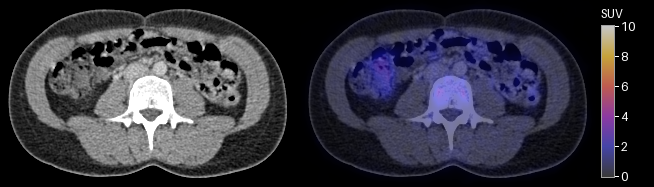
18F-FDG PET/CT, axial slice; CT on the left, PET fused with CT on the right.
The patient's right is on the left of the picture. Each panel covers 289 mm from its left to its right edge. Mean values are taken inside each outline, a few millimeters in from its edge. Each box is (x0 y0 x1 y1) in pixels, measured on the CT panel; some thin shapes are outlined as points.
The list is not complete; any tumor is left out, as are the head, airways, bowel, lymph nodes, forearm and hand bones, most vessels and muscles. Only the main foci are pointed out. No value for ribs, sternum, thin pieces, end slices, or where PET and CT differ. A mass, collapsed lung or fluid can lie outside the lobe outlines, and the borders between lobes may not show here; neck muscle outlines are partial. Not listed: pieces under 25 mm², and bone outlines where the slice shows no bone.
The slice passes through the abdomen.
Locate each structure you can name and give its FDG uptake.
Aorta at (153 61 166 74). The inferior vena cava is at (125 62 147 77). Left deep back muscles (156 124 218 163): SUVmean 0.6. Right deep back muscles (83 124 147 162): SUVmean 0.5. Left psoas, (174 79 202 114), SUVmean 0.7. Right psoas (96 79 127 114): SUVmean 0.6. Vertebra outline 145,76 166,81 170,87 173,112 190,121 179,120 173,126 168,118 159,123 153,129 152,148 147,129 141,122 131,120 129,125 125,125 121,120 113,120 127,111 134,82: SUVmean 2.0.